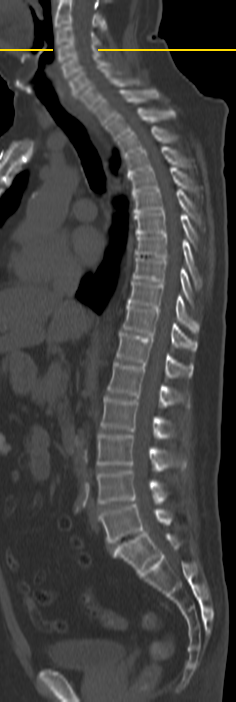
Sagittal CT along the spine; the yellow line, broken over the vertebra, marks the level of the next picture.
Level: C4.
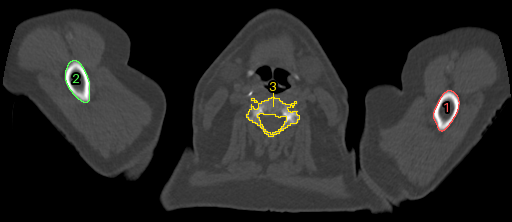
Axial CT, bone window.
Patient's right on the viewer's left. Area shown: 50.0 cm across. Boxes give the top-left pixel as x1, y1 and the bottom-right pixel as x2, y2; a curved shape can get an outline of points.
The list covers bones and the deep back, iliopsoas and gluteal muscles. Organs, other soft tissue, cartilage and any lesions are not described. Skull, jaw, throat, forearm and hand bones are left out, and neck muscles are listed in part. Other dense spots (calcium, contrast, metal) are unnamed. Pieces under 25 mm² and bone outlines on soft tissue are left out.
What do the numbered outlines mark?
1: left humerus
2: right humerus
3: C4 vertebra